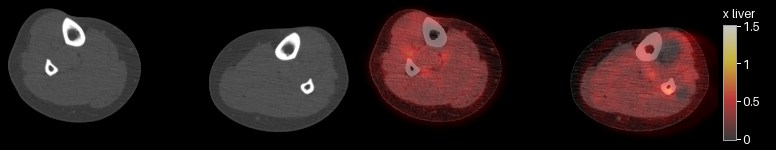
FDG PET/CT, axial view (bone window); CT on the left, PET fused with CT on the right.
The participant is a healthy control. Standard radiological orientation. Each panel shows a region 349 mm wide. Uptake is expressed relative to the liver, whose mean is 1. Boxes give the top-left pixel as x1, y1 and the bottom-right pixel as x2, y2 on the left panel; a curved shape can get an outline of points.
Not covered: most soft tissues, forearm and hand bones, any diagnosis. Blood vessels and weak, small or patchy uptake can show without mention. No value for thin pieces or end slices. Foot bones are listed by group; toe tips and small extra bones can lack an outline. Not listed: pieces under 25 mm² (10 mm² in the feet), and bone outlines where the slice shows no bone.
The slice passes through the lower legs.
Left fibula: x1=300 y1=78 x2=314 y2=94. Right fibula at x1=44 y1=59 x2=57 y2=76. Left tibia, x1=274 y1=32 x2=300 y2=61, mean uptake 0.3 times the liver's. The right tibia is at x1=61 y1=17 x2=85 y2=47, mean uptake 0.1 times the liver's.